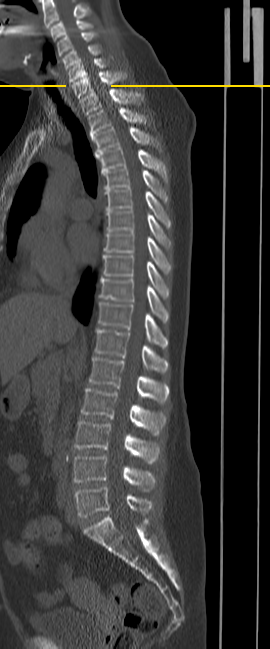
The yellow line on this side view shows where the following axial slice lies.
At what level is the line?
The line runs through the body of C7.
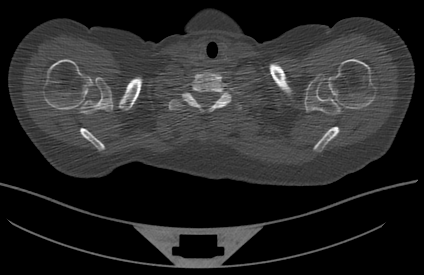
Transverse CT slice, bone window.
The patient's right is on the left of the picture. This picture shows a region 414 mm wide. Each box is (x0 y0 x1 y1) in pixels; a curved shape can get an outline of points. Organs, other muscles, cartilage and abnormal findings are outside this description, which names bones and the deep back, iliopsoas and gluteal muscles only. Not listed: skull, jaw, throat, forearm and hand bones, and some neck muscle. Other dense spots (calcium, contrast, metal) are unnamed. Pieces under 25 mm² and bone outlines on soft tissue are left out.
| Structure | Location |
|---|---|
| C7 vertebra | (182 73 239 112) |
| part of T1 | (170 99 179 109) |
| left clavicle | (269 63 292 97) |
| right clavicle | (117 76 141 109) |
| left humerus | (327 58 375 109) |
| right humerus | (43 59 93 110) |
| left scapula | (304 74 344 114) and (313 126 339 151) |
| right scapula | (76 77 114 115) and (79 127 104 150) |
| left deep back muscles (part) | (210 110 235 138) |
| right deep back muscles (part) | (171 110 198 137) |